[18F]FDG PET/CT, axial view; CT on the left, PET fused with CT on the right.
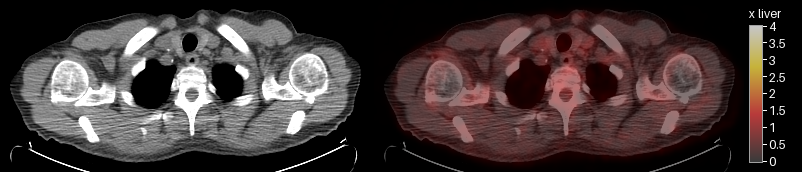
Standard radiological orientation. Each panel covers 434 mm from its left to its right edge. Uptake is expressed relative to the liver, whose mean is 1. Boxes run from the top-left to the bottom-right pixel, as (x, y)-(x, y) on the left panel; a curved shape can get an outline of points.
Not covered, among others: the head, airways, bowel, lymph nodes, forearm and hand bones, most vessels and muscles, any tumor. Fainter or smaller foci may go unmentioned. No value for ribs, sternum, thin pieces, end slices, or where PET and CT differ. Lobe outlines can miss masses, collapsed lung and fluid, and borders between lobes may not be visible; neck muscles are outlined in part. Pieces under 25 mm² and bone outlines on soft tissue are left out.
The slice passes through the thoracic inlet.
Left upper lobe: (214, 65)-(241, 100). Right upper lobe (132, 62)-(174, 107): mean uptake 0.3 times the liver's. The left thyroid lobe is at (187, 28)-(208, 49). Right thyroid lobe: (172, 31)-(185, 55). The left deep back muscles are at (196, 106)-(218, 132), mean uptake 0.3 times the liver's. Right deep back muscles, (165, 107)-(186, 134), mean uptake 0.4 times the liver's. Left clavicle: (220, 26)-(248, 55). Right clavicle: (125, 29)-(154, 57). Left humerus, (289, 54)-(328, 102), mean uptake 0.2 times the liver's. Right humerus (50, 60)-(88, 103): mean uptake 0.3 times the liver's. Left scapula (262, 75)-(302, 99) and (288, 110)-(306, 132): mean uptake 0.6 times the liver's. The right scapula is at (73, 83)-(115, 105) and (78, 116)-(97, 141), mean uptake 0.7 times the liver's. Vertebrae (parts of three levels) at (177, 67)-(205, 83) and outline (181, 84) (203, 85) (212, 97) (211, 102) (204, 103) (197, 109) (192, 134) (187, 113) (174, 102) and (163, 112)-(169, 118). Right ribs at (133, 62)-(144, 75) and (173, 82)-(176, 88) and (123, 93)-(133, 105) and (152, 113)-(162, 119). Left ribs at (235, 64)-(249, 78) and (207, 84)-(213, 90) and (234, 94)-(253, 105).